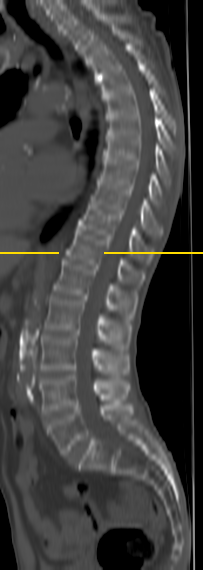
The yellow line on this side view shows where the following axial slice lies.
Level: T12.
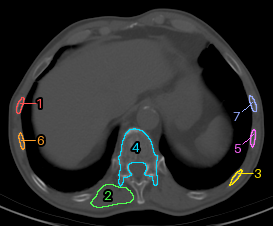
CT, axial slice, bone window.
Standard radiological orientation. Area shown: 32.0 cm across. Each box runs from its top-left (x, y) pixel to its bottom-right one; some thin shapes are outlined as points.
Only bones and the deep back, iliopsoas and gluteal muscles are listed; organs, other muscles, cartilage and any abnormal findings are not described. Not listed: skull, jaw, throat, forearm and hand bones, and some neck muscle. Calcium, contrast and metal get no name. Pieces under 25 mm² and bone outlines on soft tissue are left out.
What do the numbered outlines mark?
1: right 8th rib
2: right deep back muscles
3: left 10th rib
4: T12 vertebra
5: left 9th rib
6: right 9th rib
7: left 8th rib
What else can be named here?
Part of T11: (127, 180) to (147, 203)
Left 7th rib: (225, 54) to (241, 74)
Left 11th rib: (187, 192) to (206, 198)
Left 12th rib: (159, 157) to (166, 172)
Right 7th rib: (33, 64) to (45, 77)
Right 10th rib: (31, 174) to (46, 191)
Right 11th rib: (73, 194) to (90, 201)
Right 12th rib: (113, 159) to (117, 169)
Left deep back muscles: (145, 182) to (186, 206)